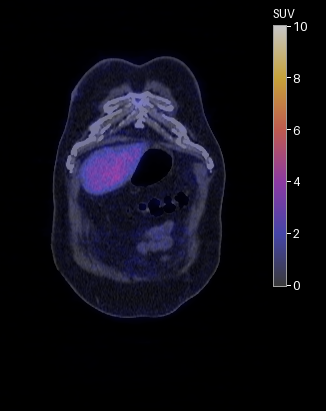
[18F]FDG PET/CT, coronal slice; fused image.
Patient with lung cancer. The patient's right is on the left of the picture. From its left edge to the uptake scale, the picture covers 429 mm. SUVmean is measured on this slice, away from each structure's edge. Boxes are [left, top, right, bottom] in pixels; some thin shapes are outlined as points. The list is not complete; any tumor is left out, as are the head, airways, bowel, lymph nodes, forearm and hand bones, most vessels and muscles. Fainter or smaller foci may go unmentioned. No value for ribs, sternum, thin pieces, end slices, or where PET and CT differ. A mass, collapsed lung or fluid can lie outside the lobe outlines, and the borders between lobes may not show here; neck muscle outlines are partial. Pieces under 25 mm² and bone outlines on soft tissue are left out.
The plane lies in the front part of the trunk.
The liver is at [79, 143, 149, 194], SUVmean 2.8. Stomach, [130, 145, 173, 185], SUVmean 0.2. The sternum is at [130, 92, 146, 125]. Right rib at [90, 124, 94, 128].